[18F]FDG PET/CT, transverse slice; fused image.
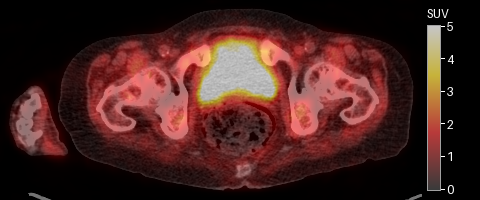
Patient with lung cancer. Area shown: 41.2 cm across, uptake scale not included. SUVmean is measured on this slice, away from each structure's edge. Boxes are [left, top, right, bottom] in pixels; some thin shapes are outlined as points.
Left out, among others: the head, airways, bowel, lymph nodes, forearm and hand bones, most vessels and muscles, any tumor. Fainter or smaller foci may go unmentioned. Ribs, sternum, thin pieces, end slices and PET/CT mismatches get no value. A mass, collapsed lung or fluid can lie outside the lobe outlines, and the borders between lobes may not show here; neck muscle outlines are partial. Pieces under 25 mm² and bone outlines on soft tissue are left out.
Pelvis.
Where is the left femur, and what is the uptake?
At [304, 61, 378, 123]; SUVmean 1.3.
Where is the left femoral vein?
At [294, 46, 304, 54].
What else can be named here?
Left femoral artery: [305, 41, 315, 53]
Left gluteus maximus: [268, 128, 367, 167]; SUVmean 1.0
Left acetabulum and ischium: [288, 72, 323, 134]; SUVmean 1.6
Right gluteus maximus: [116, 134, 215, 171]; SUVmean 0.9
Left superior pubic ramus: [259, 40, 292, 65]; SUVmean 2.3
Right femoral artery: [159, 44, 169, 56]
Right acetabulum, superior pubic ramus and ischium: outline 202,44 210,46 210,60 206,65 193,63 184,71 181,82 187,92 187,130 183,136 173,139 162,130 162,118 156,109 171,95 178,95 181,91 171,68 179,58; SUVmean 1.6
Urinary bladder: [192, 36, 282, 97]; peak above SUV 5, the top of the scale
Right femoral vein: [170, 49, 178, 56]
Right femur: [96, 66, 170, 131]; SUVmean 1.4
Left iliopsoas: [324, 46, 347, 67]; SUVmean 1.8
Coccyx or lowest sacrum: [237, 165, 250, 176]
Right iliopsoas: [128, 51, 150, 67]; SUVmean 1.8